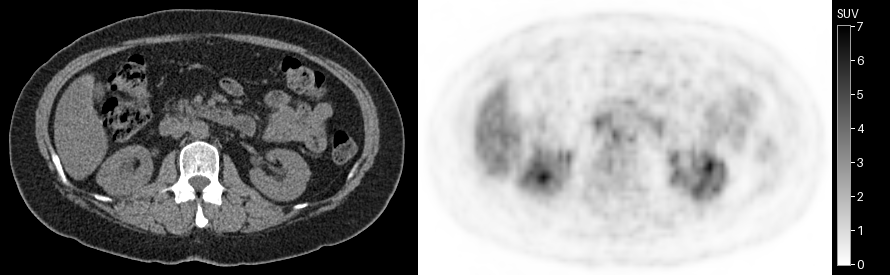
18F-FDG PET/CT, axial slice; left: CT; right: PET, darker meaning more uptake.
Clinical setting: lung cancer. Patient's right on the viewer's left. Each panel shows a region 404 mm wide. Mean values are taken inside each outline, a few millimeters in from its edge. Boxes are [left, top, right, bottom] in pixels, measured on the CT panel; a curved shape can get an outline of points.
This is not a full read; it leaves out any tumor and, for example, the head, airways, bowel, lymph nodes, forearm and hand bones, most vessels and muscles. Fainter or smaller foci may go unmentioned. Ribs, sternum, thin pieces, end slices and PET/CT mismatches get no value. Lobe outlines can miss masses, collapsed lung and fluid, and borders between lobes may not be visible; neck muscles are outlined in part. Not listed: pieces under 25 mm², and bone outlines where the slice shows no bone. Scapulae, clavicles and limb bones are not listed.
Abdominal level.
[{"structure": "gallbladder", "location": "[95, 84, 103, 97]"}, {"structure": "left kidney", "location": "[249, 149, 310, 200]", "uptake": "mean SUV 3.6, above the liver"}, {"structure": "right kidney", "location": "[97, 146, 153, 194]", "uptake": "mean SUV 3.6, above the liver"}, {"structure": "liver", "location": "[54, 73, 107, 179]", "uptake": "mean SUV 2.8"}, {"structure": "pancreas", "location": "[174, 100, 199, 114]"}, {"structure": "aorta", "location": "[189, 120, 208, 137]", "uptake": "mean SUV 2.8, similar to the liver"}, {"structure": "IVC", "location": "[172, 123, 188, 137]"}, {"structure": "left paraspinal muscles", "location": "[208, 195, 274, 231]", "uptake": "mean SUV 0.9"}, {"structure": "right paraspinal muscles", "location": "[120, 197, 193, 233]", "uptake": "mean SUV 0.7"}, {"structure": "left psoas muscle", "location": "[223, 155, 242, 185]", "uptake": "mean SUV 0.8"}, {"structure": "right psoas muscle", "location": "[160, 152, 174, 182]", "uptake": "mean SUV 1.2"}, {"structure": "vertebrae (parts of two levels)", "location": "[161, 141, 224, 203] and [185, 192, 193, 199] and [203, 193, 211, 200] and [195, 207, 207, 226]", "uptake": "mean SUV 2.0"}, {"structure": "right ribs", "location": "[52, 153, 65, 180] and [95, 195, 108, 200]"}, {"structure": "left rib", "location": "[295, 204, 307, 206]"}]
On PET there is increased uptake at [285, 159, 296, 175], in or next to the left kidney (SUV up to 6.3 here). On PET there is increased uptake at [112, 164, 132, 184], in or next to the right kidney (SUV up to 6.6 here).